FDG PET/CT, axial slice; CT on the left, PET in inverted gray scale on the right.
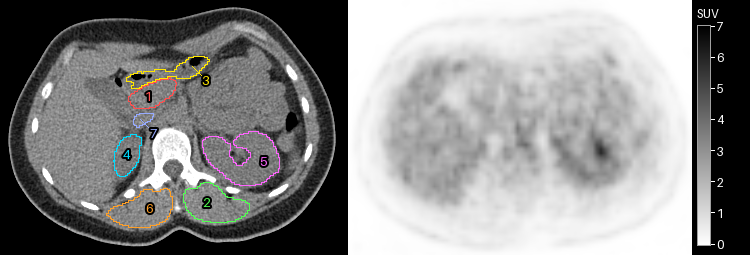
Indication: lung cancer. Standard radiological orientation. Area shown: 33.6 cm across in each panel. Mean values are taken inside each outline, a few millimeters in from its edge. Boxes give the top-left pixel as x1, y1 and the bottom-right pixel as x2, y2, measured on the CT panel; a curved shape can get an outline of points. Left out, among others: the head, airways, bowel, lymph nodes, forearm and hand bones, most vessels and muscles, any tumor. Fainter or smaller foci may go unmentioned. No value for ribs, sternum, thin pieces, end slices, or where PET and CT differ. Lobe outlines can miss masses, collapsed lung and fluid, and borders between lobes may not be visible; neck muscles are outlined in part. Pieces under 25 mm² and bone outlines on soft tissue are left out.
Abdomen.
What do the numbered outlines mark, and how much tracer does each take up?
1: pancreas, SUVmean 1.9, below the liver
2: left deep back muscles, SUVmean 0.7
3: stomach, SUVmean 1.6, below the liver
4: right kidney, SUVmean 2.6, similar to the liver
5: left kidney, SUVmean 3.2, above the liver
6: right deep back muscles, SUVmean 0.8
7: inferior vena cava
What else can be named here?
Left adrenal gland: x1=199 y1=123 x2=207 y2=132
Gallbladder: x1=85 y1=77 x2=115 y2=101; SUVmean 1.4, below the liver
Liver: x1=39 y1=51 x2=169 y2=201; SUVmean 2.4
Aorta: x1=166 y1=106 x2=185 y2=122; SUVmean 2.3, similar to the liver
Left psoas: x1=196 y1=149 x2=199 y2=161
Right psoas: x1=142 y1=146 x2=150 y2=168
Vertebra: outline 166,128 185,134 190,145 190,165 215,181 199,178 194,185 180,176 185,168 183,163 170,158 161,165 162,172 170,179 156,188 150,182 140,185 156,168 154,137; SUVmean 2.6
Right ribs: x1=43 y1=83 x2=52 y2=96 and x1=33 y1=117 x2=36 y2=130 and x1=42 y1=168 x2=52 y2=182 and x1=123 y1=189 x2=134 y2=196 and x1=82 y1=202 x2=96 y2=209
Left ribs: x1=287 y1=65 x2=295 y2=78 and x1=302 y1=97 x2=307 y2=110 and x1=305 y1=143 x2=312 y2=159 and x1=270 y1=185 x2=287 y2=195 and x1=228 y1=188 x2=239 y2=192
Increased uptake in or close to the left kidney lies at x1=246 y1=140 x2=259 y2=159; peak SUV 5.8 in this picture.